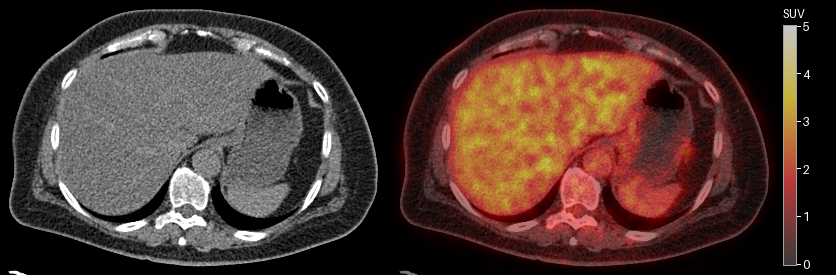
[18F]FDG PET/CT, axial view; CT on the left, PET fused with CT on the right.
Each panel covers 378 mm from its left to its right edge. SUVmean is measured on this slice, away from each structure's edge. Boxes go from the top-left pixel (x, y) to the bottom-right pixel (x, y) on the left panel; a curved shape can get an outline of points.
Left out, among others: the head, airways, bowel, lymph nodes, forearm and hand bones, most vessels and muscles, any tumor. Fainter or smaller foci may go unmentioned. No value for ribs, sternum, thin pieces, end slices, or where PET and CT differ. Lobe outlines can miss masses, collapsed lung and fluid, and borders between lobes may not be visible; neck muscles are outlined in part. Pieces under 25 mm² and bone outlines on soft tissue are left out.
Level of the lung bases and upper abdomen.
The liver is at (58, 51) to (269, 214), SUVmean 2.6. The left lower lobe is at outline (216, 186) (226, 204) (239, 214) (253, 218) (286, 216) (262, 228) (235, 227) (216, 210) (212, 197). The right lower lobe is at outline (166, 183) (168, 183) (162, 200) (151, 213) (135, 220) (106, 219) (106, 217) (123, 217) (142, 209). Spleen (227, 183) to (288, 216): SUVmean 1.9. The stomach is at (226, 74) to (302, 187), SUVmean 0.8. Aorta (192, 149) to (220, 177): SUVmean 2.0. Inferior vena cava at (172, 143) to (182, 153). Left deep back muscles (189, 228) to (231, 248): SUVmean 1.1. The right deep back muscles are at (139, 225) to (178, 244), SUVmean 0.9. The vertebrae (parts of two levels) are at (155, 168) to (211, 230) and (179, 237) to (185, 244), SUVmean 1.8. The right ribs are at (106, 44) to (115, 51) and (61, 71) to (75, 88) and (52, 126) to (58, 148) and (59, 183) to (88, 216) and (116, 220) to (146, 230). Left ribs: (315, 83) to (328, 102) and (323, 134) to (329, 156) and (300, 181) to (320, 211) and (235, 231) to (263, 239).